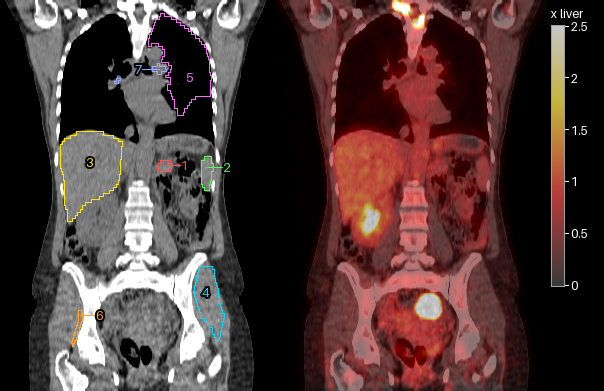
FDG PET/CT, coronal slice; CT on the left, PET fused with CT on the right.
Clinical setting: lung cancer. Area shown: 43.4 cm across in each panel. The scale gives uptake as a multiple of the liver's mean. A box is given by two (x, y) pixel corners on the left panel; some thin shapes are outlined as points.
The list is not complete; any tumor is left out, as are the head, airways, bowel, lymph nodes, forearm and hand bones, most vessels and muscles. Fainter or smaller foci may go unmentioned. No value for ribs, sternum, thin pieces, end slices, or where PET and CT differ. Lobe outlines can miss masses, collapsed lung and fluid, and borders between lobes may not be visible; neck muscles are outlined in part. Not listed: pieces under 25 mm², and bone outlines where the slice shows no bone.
The plane lies in the middle of the trunk.
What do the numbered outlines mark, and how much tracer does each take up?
1: pancreas, mean uptake 0.7 times the liver's
2: spleen, mean uptake 0.6 times the liver's
3: liver, mean uptake on this slice 1.0 times the whole liver's mean
4: left gluteus medius, mean uptake 0.3 times the liver's
5: left upper lobe, mean uptake 0.2 times the liver's
6: right gluteus minimus
7: pulmonary artery
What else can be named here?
Right adrenal gland: (120, 172)-(126, 180)
Right kidney: (76, 197)-(110, 243); mean uptake 1.6 times the liver's
Left lower lobe: (155, 97)-(213, 140) and (162, 88)-(173, 105); mean uptake 0.2 times the liver's
Right lower lobe: (59, 84)-(134, 140) and (130, 128)-(137, 140); mean uptake 0.3 times the liver's
Right middle lobe: (77, 81)-(110, 93)
Right upper lobe: (63, 16)-(130, 83); mean uptake 0.2 times the liver's
Stomach: (155, 135)-(208, 152); mean uptake 0.5 times the liver's
Myocardium: (154, 106)-(176, 124)
Left atrium: (125, 81)-(160, 115); mean uptake 0.7 times the liver's
Aorta: (135, 125)-(154, 177) and (148, 47)-(162, 58); mean uptake 0.8 times the liver's
Inferior vena cava: (121, 141)-(131, 171) and (125, 128)-(132, 137)
Left gluteus maximus: (218, 316)-(228, 349)
Right gluteus medius: (50, 272)-(77, 352); mean uptake 0.3 times the liver's
Left gluteus minimus: (200, 319)-(206, 331)
Left psoas: (153, 210)-(175, 259); mean uptake 0.3 times the liver's
Left iliacus: (177, 263)-(186, 274)
Right psoas: (97, 210)-(123, 268); mean uptake 0.4 times the liver's
Right iliacus: (83, 269)-(96, 287)
Left ilium and acetabulum: (173, 253)-(206, 362); mean uptake 0.5 times the liver's
Left inferior pubic (ischiopubic) ramus: (168, 369)-(173, 381)
Right ilium and acetabulum: outline (65, 263) (73, 263) (74, 266) (80, 269) (85, 287) (89, 288) (90, 291) (98, 288) (99, 285) (100, 299) (95, 319) (95, 331) (104, 353) (104, 365) (102, 362) (92, 362) (91, 349) (86, 349) (85, 346) (78, 346) (78, 335) (83, 324) (83, 300) (76, 287) (73, 275) (69, 271) (63, 271) (62, 266); mean uptake 0.5 times the liver's
Right inferior pubic (ischiopubic) ramus: (114, 372)-(118, 384)
Sacrum: (102, 269)-(173, 299); mean uptake 0.7 times the liver's
Left clavicle: (188, 13)-(194, 18)
Right clavicle: (78, 9)-(85, 18)
Left femur: (209, 357)-(220, 377) and (191, 341)-(203, 352) and (198, 375)-(203, 381)
Right femur: (56, 350)-(87, 390) and (78, 344)-(94, 359); mean uptake 0.3 times the liver's
Left humerus: (217, 0)-(239, 27); mean uptake 0.3 times the liver's
Right humerus: (35, 0)-(57, 27); mean uptake 0.3 times the liver's
Left scapula: (204, 9)-(209, 15)
Right scapula: (65, 9)-(70, 18)
Vertebrae (parts of 11 levels): (127, 0)-(137, 5) and (140, 0)-(151, 5) and (117, 0)-(134, 12) and (144, 3)-(156, 12) and (128, 13)-(148, 27) and (133, 28)-(147, 40) and (133, 41)-(143, 52) and (133, 53)-(139, 58) and (135, 181)-(142, 184) and (126, 188)-(151, 205) and (125, 210)-(152, 227) and (125, 231)-(151, 249) and (116, 253)-(130, 265) and (130, 253)-(158, 268); mean uptake 0.8 times the liver's outside the foci
Right ribs: (119, 13)-(126, 18) and (81, 25)-(89, 33) and (128, 25)-(130, 30) and (66, 44)-(69, 52) and (61, 56)-(64, 65) and (58, 72)-(61, 80) and (56, 88)-(60, 99) and (56, 103)-(60, 115) and (56, 125)-(59, 137) and (54, 153)-(57, 165) and (60, 185)-(62, 193)
Left ribs: (159, 3)-(176, 18) and (152, 16)-(156, 18) and (190, 28)-(197, 33) and (206, 44)-(210, 52) and (210, 59)-(214, 68) and (212, 72)-(215, 80) and (212, 88)-(215, 99) and (212, 103)-(216, 115) and (213, 125)-(216, 137) and (216, 150)-(219, 162) and (212, 181)-(214, 190)
On PET there is increased uptake at (88, 206)-(103, 234), in or next to the right kidney (peak over 2.5 x liver, where the scale ends).
Focal uptake at the edge of the spine, at (116, 0)-(137, 15): peak over 2.5 x liver, where the scale ends. Focal uptake at the edge of the spine, at (137, 16)-(150, 27): peak over 2.5 x liver, where the scale ends. At the edge of a vertebra, degenerative change or muscle can take up FDG; infection, inflammation or a tumor can look the same.
There is also increased uptake at (141, 294)-(165, 318) (peak over 2.5 x liver, where the scale ends), outside the named organs.